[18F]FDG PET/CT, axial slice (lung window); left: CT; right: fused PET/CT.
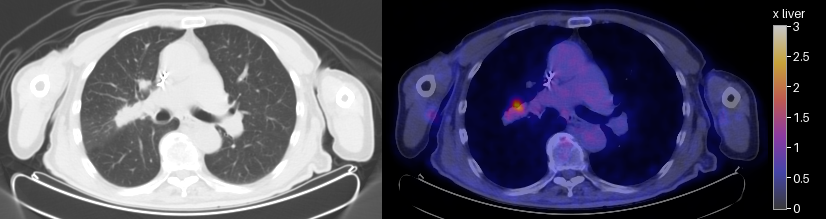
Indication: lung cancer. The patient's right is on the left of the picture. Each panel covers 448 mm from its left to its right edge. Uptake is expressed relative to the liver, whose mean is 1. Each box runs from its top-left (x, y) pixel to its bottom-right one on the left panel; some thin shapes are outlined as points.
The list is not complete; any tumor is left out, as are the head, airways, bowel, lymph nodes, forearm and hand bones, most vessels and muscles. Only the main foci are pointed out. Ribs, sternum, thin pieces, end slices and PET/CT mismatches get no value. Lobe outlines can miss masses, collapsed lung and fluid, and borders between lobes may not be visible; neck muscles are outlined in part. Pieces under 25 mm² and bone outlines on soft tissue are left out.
The slice passes through the chest.
Structures:
Left lower lobe: (204, 126) to (289, 184); mean uptake 0.2 times the liver's
Right lower lobe: (85, 118) to (179, 187); mean uptake 0.3 times the liver's
Left upper lobe: (193, 24) to (296, 139); mean uptake 0.2 times the liver's
Right upper lobe: (80, 26) to (185, 146); mean uptake 0.2 times the liver's
Aorta: (163, 44) to (197, 76) and (194, 126) to (220, 151); mean uptake 0.8 times the liver's
Pulmonary artery: (159, 67) to (224, 114) and (228, 117) to (240, 133); mean uptake 0.8 times the liver's
Left deep back muscles: (188, 184) to (215, 198)
Right deep back muscles: (157, 185) to (179, 197)
Left humerus: (336, 87) to (353, 107); mean uptake 0.2 times the liver's
Right humerus: (30, 74) to (49, 96); mean uptake 0.2 times the liver's
Sternum: (181, 16) to (205, 27)
Vertebrae (parts of two levels): (163, 136) to (197, 170) and (185, 177) to (195, 181) and (168, 178) to (197, 192) and (169, 178) to (178, 181); mean uptake 0.7 times the liver's
Right ribs: (119, 26) to (139, 37) and (83, 62) to (94, 78) and (73, 101) to (79, 114) and (74, 129) to (80, 144) and (82, 159) to (96, 177) and outline (164, 167) (168, 170) (168, 175) (157, 186) (148, 192) (126, 193) (125, 190) (142, 187) (159, 180) (165, 172)
Left ribs: (261, 35) to (277, 52) and (290, 71) to (299, 86) and (296, 103) to (303, 116) and (290, 132) to (298, 145) and (272, 161) to (286, 177) and outline (198, 167) (199, 172) (205, 178) (210, 178) (230, 186) (240, 187) (246, 191) (220, 190) (198, 175)
A focus of increased uptake lies in the chest, right of the midline, next to the right upper lobe, at (126, 100) to (137, 112); peak uptake 2.4 times the liver's mean.